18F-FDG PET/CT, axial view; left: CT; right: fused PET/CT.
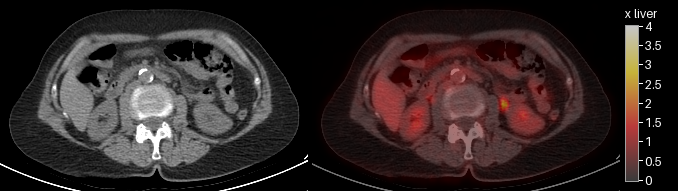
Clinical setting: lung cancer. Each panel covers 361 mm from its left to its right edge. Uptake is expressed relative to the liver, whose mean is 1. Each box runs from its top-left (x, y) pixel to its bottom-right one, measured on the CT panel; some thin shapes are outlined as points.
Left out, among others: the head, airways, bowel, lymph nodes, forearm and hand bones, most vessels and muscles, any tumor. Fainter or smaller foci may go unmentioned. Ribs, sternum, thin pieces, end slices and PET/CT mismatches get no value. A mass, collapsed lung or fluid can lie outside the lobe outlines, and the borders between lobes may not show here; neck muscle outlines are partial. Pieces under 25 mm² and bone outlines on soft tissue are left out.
The slice passes through the abdomen.
| Structure | Location | Uptake |
|---|---|---|
| gallbladder | (76, 63) to (84, 70) | - |
| left kidney | (193, 103) to (232, 134) | mean uptake 0.8 times the liver's |
| right kidney | (87, 100) to (117, 139) | mean uptake 0.9 times the liver's |
| liver | (60, 67) to (93, 130) | mean uptake on this slice 1.0 times the whole liver's mean |
| aorta | (138, 69) to (153, 81) | - |
| inferior vena cava | (128, 82) to (136, 89) | - |
| left deep back muscles | (162, 134) to (204, 164) | mean uptake 0.3 times the liver's |
| right deep back muscles | (106, 140) to (150, 164) | mean uptake 0.3 times the liver's |
| left psoas | (175, 96) to (185, 123) | - |
| right psoas | (119, 95) to (130, 128) | - |
| vertebrae (parts of two levels) | (133, 88) to (170, 115) and (163, 122) to (170, 136) and (136, 124) to (144, 141) and outline (162, 128) (167, 135) (158, 141) (157, 150) (159, 158) (154, 159) (152, 157) (154, 151) (152, 140) (150, 138) (142, 139) (141, 135) (144, 130) (147, 130) (155, 137) (158, 130) | - |
On PET there is increased uptake at (190, 101) to (194, 107), in or next to the left kidney (peak uptake 2.5 times the liver's mean).